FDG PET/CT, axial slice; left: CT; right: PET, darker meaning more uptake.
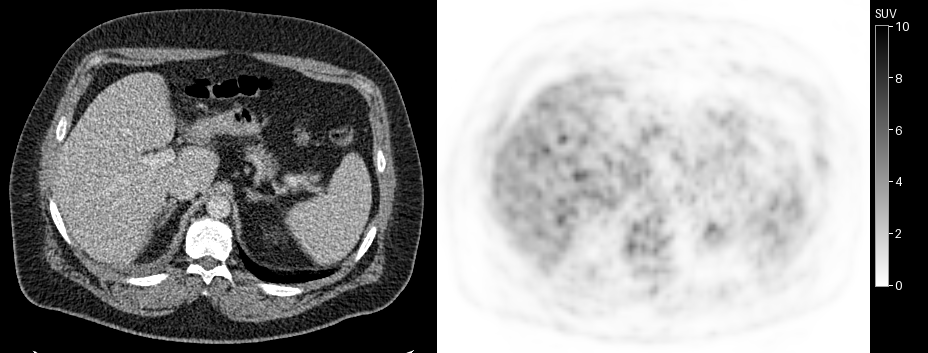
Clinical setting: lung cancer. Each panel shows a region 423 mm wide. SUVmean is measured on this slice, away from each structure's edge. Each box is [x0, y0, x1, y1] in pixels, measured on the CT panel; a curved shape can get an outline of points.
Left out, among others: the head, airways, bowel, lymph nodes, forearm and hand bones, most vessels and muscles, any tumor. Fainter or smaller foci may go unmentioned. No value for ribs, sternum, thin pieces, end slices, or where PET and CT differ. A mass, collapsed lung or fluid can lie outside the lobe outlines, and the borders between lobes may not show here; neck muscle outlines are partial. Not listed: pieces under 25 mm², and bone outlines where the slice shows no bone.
Level of the lung bases and upper abdomen.
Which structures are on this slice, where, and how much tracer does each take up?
Left adrenal gland at [245, 188, 272, 201]. The right adrenal gland is at [159, 199, 177, 225]. Liver [53, 72, 218, 264]: SUVmean about 2.9. Left lower lobe at outline 242,254 250,265 275,276 323,276 306,281 268,281 259,278 248,269. Pancreas [245, 146, 277, 176] and [299, 176, 318, 188]: SUVmean about 2.0, below the liver. Spleen, [285, 153, 371, 264], SUVmean about 1.9, below the liver. Stomach [193, 105, 263, 135]: SUVmean about 1.3, below the liver. The aorta is at [205, 196, 230, 218], SUVmean about 2.2, below the liver. Inferior vena cava, [168, 177, 198, 199], SUVmean about 2.5, similar to the liver. Portal and splenic vein [139, 148, 175, 165] and [282, 176, 301, 187]: SUVmean about 2.3, below the liver. The left deep back muscles are at [211, 279, 277, 316], SUVmean about 0.8. The right deep back muscles are at [118, 276, 201, 307], SUVmean about 0.8. Vertebra, [186, 221, 230, 260] and [188, 265, 230, 283], SUVmean about 3.0. The right ribs are at [58, 117, 66, 138] and [50, 199, 67, 238] and [127, 275, 166, 284]. Left ribs: [378, 151, 384, 170] and [358, 226, 375, 258] and [260, 284, 303, 295].
Focal uptake in the lower chest or upper abdomen, left of the midline, at [272, 225, 277, 231]: peak SUV 5.0 in this picture.